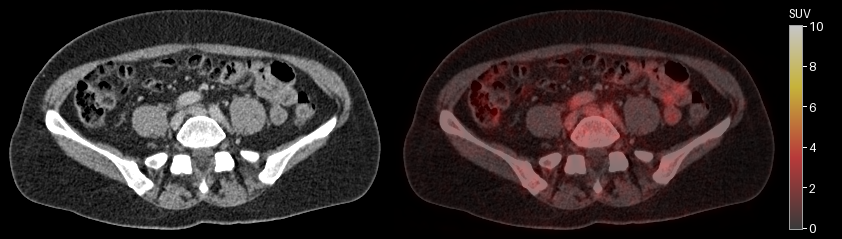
18F-FDG PET/CT, axial slice; left: CT; right: fused PET/CT.
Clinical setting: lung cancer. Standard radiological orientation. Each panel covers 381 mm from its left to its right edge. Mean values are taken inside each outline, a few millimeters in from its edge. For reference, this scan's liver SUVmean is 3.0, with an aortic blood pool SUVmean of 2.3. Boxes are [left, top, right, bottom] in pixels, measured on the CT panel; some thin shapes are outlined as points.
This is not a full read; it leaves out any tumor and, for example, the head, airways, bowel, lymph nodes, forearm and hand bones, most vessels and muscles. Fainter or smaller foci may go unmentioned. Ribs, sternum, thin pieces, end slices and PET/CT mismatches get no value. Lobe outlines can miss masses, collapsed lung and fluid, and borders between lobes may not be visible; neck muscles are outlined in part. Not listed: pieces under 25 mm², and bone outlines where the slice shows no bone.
Level of the iliac crests.
Outlined structures:
- Left common iliac artery: [210, 105, 226, 121]
- Right iliac artery: [175, 91, 200, 108]
- Left iliac vein: [189, 106, 225, 124]
- Right iliac vein: [170, 111, 185, 128]
- Left paraspinal muscles: [212, 172, 255, 205]; mean SUV 0.7
- Right paraspinal muscles: [152, 176, 197, 208]; mean SUV 0.7
- Left gluteus medius: [290, 142, 325, 165]
- Right gluteus medius: outline 56,136 85,146 111,162 122,174 122,181 116,181 67,155 56,145; mean SUV 0.6
- Left psoas muscle: [230, 97, 263, 131]; mean SUV 0.8
- Right psoas muscle: [133, 106, 168, 136]; mean SUV 0.7
- Right iliacus muscle: [101, 145, 122, 155]
- Left iliac bone: outline 332,117 336,117 336,124 325,136 295,151 271,184 261,181 258,176 270,156 299,142; mean SUV 1.4
- Right iliac bone: outline 47,109 54,109 81,139 135,163 140,173 151,180 151,188 140,195 108,158 50,130 46,125; mean SUV 1.4
- Sacrum: [146, 152, 168, 168] and [241, 151, 257, 161] and [173, 156, 188, 164] and [221, 152, 229, 159]
- Vertebra: [176, 117, 225, 147] and [216, 159, 229, 170] and [176, 162, 189, 173] and [200, 182, 206, 192]; mean SUV 2.0